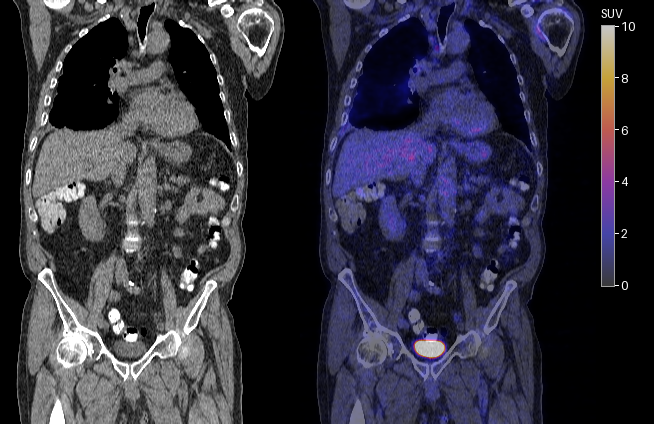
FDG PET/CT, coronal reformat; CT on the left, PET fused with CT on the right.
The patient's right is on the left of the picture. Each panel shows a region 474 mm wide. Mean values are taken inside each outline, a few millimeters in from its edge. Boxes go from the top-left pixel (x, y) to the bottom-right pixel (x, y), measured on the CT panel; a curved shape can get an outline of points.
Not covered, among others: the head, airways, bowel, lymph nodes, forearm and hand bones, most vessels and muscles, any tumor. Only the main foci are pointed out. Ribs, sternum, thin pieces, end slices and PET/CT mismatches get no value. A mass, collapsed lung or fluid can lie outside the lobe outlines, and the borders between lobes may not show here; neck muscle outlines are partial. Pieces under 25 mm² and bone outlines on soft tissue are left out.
The plane lies in the middle of the trunk.
[{"structure": "left adrenal gland", "location": "(163, 176) to (176, 190)"}, {"structure": "right adrenal gland", "location": "(107, 180) to (111, 185)"}, {"structure": "urinary bladder", "location": "(114, 341) to (145, 355)", "uptake": "peak above SUV 10, the top of the scale"}, {"structure": "right kidney", "location": "(78, 195) to (105, 241)", "uptake": "SUVmean 1.6"}, {"structure": "liver", "location": "(32, 129) to (136, 196)", "uptake": "SUVmean 2.0"}, {"structure": "right lower lobe", "location": "(49, 83) to (117, 128)", "uptake": "SUVmean 0.5"}, {"structure": "right middle lobe", "location": "outline (62, 77) (63, 79) (87, 77) (88, 79) (105, 81) (105, 87) (112, 94) (115, 94) (117, 102) (109, 110) (100, 112) (97, 108) (97, 103) (82, 83) (66, 83) (57, 91) (59, 79)", "uptake": "SUVmean 1.0"}, {"structure": "left upper lobe", "location": "(165, 21) to (230, 147)", "uptake": "SUVmean 0.3"}, {"structure": "right upper lobe", "location": "(60, 19) to (126, 80)", "uptake": "SUVmean 0.4"}, {"structure": "pancreas", "location": "(173, 176) to (188, 185)", "uptake": "SUVmean 1.2"}, {"structure": "stomach", "location": "(154, 141) to (191, 162)", "uptake": "SUVmean 1.9"}, {"structure": "myocardium", "location": "outline (173, 92) (178, 92) (185, 96) (195, 109) (197, 125) (191, 132) (186, 132) (185, 134) (161, 134) (153, 130) (153, 126) (154, 128) (173, 131) (174, 129) (185, 128) (188, 125) (190, 118) (186, 107) (175, 98) (169, 98)", "uptake": "SUVmean 0.9"}, {"structure": "left atrium", "location": "(131, 88) to (167, 123)", "uptake": "SUVmean 1.2"}, {"structure": "right atrium", "location": "(125, 113) to (138, 125)", "uptake": "SUVmean 1.1"}, {"structure": "left ventricle", "location": "(153, 99) to (189, 130)", "uptake": "SUVmean 1.4"}, {"structure": "aorta", "location": "(137, 159) to (155, 224) and (147, 30) to (168, 53)", "uptake": "SUVmean 1.6"}, {"structure": "left iliac artery", "location": "(127, 281) to (139, 294) and (153, 311) to (160, 318)", "uptake": "SUVmean 1.2"}, {"structure": "right iliac artery", "location": "(110, 291) to (119, 301)"}, {"structure": "right external iliac artery", "location": "(104, 323) to (108, 327)"}, {"structure": "left external iliac vein", "location": "(156, 321) to (163, 329)"}, {"structure": "left common iliac vein", "location": "(123, 274) to (127, 282)"}, {"structure": "right iliac vein", "location": "(97, 313) to (103, 327)"}, {"structure": "right common iliac vein", "location": "(115, 272) to (122, 282)"}, {"structure": "inferior vena cava", "location": "(109, 152) to (124, 185) and (108, 118) to (136, 142) and (117, 259) to (124, 269)", "uptake": "SUVmean 1.5"}, {"structure": "portal and splenic vein", "location": "(169, 174) to (175, 179)"}, {"structure": "pulmonary artery", "location": "(111, 62) to (164, 85)", "uptake": "SUVmean 1.3"}, {"structure": "right gluteus medius", "location": "(27, 293) to (46, 355)", "uptake": "SUVmean 0.8"}, {"structure": "left gluteus minimus", "location": "(201, 296) to (215, 331)", "uptake": "SUVmean 0.6"}, {"structure": "right gluteus minimus", "location": "(45, 289) to (58, 340)", "uptake": "SUVmean 0.7"}, {"structure": "left iliopsoas", "location": "(162, 274) to (201, 327) and (184, 351) to (202, 378)", "uptake": "SUVmean 0.6"}, {"structure": "right iliopsoas", "location": "outline (111, 255) (113, 269) (105, 301) (97, 313) (93, 327) (88, 329) (80, 324) (78, 317) (65, 303) (57, 289) (84, 306) (90, 294) (90, 283) (97, 266) and (62, 371) to (73, 389)", "uptake": "SUVmean 0.7"}, {"structure": "left ilium, acetabulum and pubic bone", "location": "outline (168, 330) (175, 330) (180, 338) (175, 354) (167, 355) (166, 357) (153, 355) (140, 371) (136, 380) (134, 380) (131, 374) (132, 362) (136, 362) (147, 353) (157, 336) (166, 334)", "uptake": "SUVmean 0.8"}, {"structure": "left ilium", "location": "outline (208, 280) (215, 281) (215, 286) (205, 300) (197, 317) (196, 325) (189, 333) (182, 333) (186, 319) (200, 299)", "uptake": "SUVmean 0.8"}, {"structure": "right hip bone", "location": "outline (45, 266) (51, 270) (56, 292) (75, 315) (77, 322) (88, 330) (96, 332) (105, 350) (118, 362) (127, 364) (128, 372) (124, 380) (120, 373) (114, 369) (109, 355) (103, 354) (97, 359) (92, 359) (87, 352) (85, 354) (85, 349) (78, 340) (65, 339) (62, 333) (64, 325) (57, 309) (56, 300) (38, 277) (39, 272)", "uptake": "SUVmean 0.9"}, {"structure": "left clavicle", "location": "(208, 0) to (225, 7)"}, {"structure": "right clavicle", "location": "(98, 0) to (105, 3)"}, {"structure": "left femur", "location": "(181, 345) to (188, 355)"}, {"structure": "right femur", "location": "(56, 336) to (86, 369) and (49, 398) to (64, 423)", "uptake": "SUVmean 0.4"}, {"structure": "left humerus", "location": "(237, 8) to (273, 55)", "uptake": "SUVmean 0.6"}, {"structure": "right humerus", "location": "(43, 0) to (69, 8)", "uptake": "SUVmean 0.6"}, {"structure": "left scapula", "location": "(221, 2) to (232, 18) and (252, 0) to (261, 7)", "uptake": "SUVmean 1.3"}, {"structure": "vertebra", "location": "(126, 221) to (138, 226) and (125, 233) to (138, 239)"}, {"structure": "right ribs", "location": "(98, 15) to (108, 22) and (79, 30) to (87, 37) and (65, 45) to (70, 52) and (56, 62) to (61, 70) and (50, 79) to (56, 87) and (45, 96) to (49, 104) and (41, 113) to (46, 125) and (31, 137) to (36, 149) and (26, 169) to (30, 183) and (29, 208) to (36, 219)"}, {"structure": "left ribs", "location": "(179, 21) to (189, 27) and (198, 36) to (203, 42) and (210, 54) to (214, 63) and (217, 75) to (222, 83) and (219, 94) to (224, 100) and (224, 111) to (228, 121) and (229, 133) to (235, 143) and (237, 161) to (241, 173) and (231, 195) to (237, 209)"}]
A focus of increased uptake lies in the chest, near the midline, at (134, 45) to (138, 50); peak SUV 3.3 in this picture. There is a focus of increased uptake in the left arm or shoulder (peak SUV 3.2 in this picture), at (236, 26) to (244, 38).